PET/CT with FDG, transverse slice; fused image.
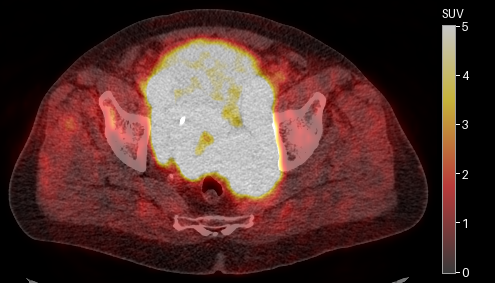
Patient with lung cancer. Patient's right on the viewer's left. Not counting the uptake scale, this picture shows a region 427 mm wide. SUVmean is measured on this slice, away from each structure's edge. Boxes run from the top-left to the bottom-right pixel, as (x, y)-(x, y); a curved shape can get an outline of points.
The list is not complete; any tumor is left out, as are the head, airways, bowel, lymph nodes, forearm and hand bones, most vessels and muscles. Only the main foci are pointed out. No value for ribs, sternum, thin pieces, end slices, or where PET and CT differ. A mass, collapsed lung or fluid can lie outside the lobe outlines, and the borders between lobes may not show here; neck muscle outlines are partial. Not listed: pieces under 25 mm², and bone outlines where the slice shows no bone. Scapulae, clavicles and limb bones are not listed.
Pelvis.
Structures:
- Left iliac artery: (275, 73)-(289, 84)
- Right iliac artery: (135, 73)-(148, 89)
- Left iliac vein: (253, 81)-(277, 112)
- Right iliac vein: (144, 79)-(155, 98)
- Left gluteus maximus: (255, 171)-(392, 241); mean SUV 0.9
- Right gluteus maximus: (39, 161)-(172, 241); mean SUV 0.9
- Left gluteus medius: (309, 104)-(388, 184); mean SUV 1.0
- Right gluteus medius: (44, 107)-(101, 183); mean SUV 1.2
- Left gluteus minimus: outline (338, 96) (346, 96) (351, 101) (345, 130) (323, 160) (310, 164) (329, 126); mean SUV 1.0
- Right gluteus minimus: outline (82, 96) (91, 97) (101, 135) (118, 163) (99, 155) (79, 112); mean SUV 1.1
- Left iliopsoas muscle: (279, 70)-(341, 106); mean SUV 1.1
- Right iliopsoas muscle: (96, 76)-(146, 113); mean SUV 1.2
- Left pelvic bone: (273, 92)-(325, 171); mean SUV 1.0
- Right pelvic bone: (99, 90)-(149, 171); mean SUV 1.3
- Sacrum: (174, 215)-(253, 235); mean SUV 0.9
There is increased uptake at (145, 42)-(280, 196) (peak above the display maximum of SUV 5).